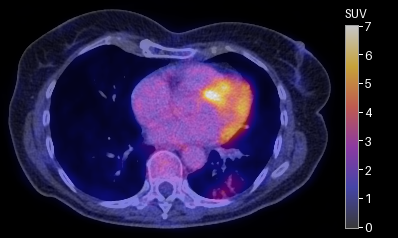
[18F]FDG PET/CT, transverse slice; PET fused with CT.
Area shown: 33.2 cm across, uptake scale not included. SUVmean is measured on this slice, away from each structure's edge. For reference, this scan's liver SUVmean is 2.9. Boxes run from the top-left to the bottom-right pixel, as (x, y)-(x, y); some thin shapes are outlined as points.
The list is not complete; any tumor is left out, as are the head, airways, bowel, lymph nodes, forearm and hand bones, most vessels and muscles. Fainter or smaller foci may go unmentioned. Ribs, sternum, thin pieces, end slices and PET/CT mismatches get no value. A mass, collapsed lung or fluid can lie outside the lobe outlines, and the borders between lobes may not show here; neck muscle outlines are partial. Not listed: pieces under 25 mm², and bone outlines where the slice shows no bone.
Thoracic level.
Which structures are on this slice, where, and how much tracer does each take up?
Structures:
Left lower lobe: outline (240, 146) (257, 146) (269, 155) (248, 185) (239, 170) (233, 167) (217, 184) (209, 187) (204, 196) (193, 190) (189, 177) (201, 171) (206, 163) (212, 167) (216, 165) (224, 173) (228, 167) (227, 159) (234, 162) (258, 155) (245, 153) and (209, 151)-(219, 162); SUVmean 1.0, well below the liver
Right lower lobe: (50, 114)-(152, 201); SUVmean 0.8, well below the liver
Right middle lobe: (50, 46)-(163, 127); SUVmean 0.6, well below the liver
Left upper lobe: (212, 52)-(279, 154); SUVmean 0.8, well below the liver
Myocardium: outline (227, 77) (246, 81) (253, 92) (248, 117) (236, 131) (228, 134) (221, 128) (240, 111) (243, 104) (240, 89) (230, 87) (216, 97) (198, 93) (201, 88); SUVmean 5.4, above the liver
Left atrium: (149, 114)-(220, 142); SUVmean 2.5, similar to the liver
Right atrium: (130, 72)-(171, 125); SUVmean 2.4, below the liver
Left ventricle: (192, 88)-(242, 128); SUVmean 3.7, above the liver
Right ventricle: (169, 63)-(226, 90); SUVmean 2.3, below the liver
Aorta: (183, 146)-(205, 168) and (173, 92)-(192, 110); SUVmean 2.4, below the liver
Left deep back muscles: (170, 205)-(206, 219); SUVmean 1.1
Right deep back muscles: (133, 205)-(160, 219); SUVmean 1.2
Left scapula: (272, 162)-(288, 177)
Sternum: (149, 42)-(191, 58)
Vertebrae (parts of two levels): (137, 151)-(194, 208) and (160, 203)-(171, 211); SUVmean 2.5
Right ribs: (78, 40)-(103, 54) and (46, 83)-(54, 97) and (43, 111)-(48, 125) and (47, 138)-(52, 157) and (60, 169)-(75, 191) and outline (146, 181) (149, 188) (135, 204) (125, 207) (109, 207) (101, 204) (125, 200) (136, 195)
Left ribs: (244, 54)-(266, 70) and (278, 86)-(285, 99) and (281, 111)-(286, 125) and (274, 137)-(280, 157) and (250, 169)-(266, 191) and outline (184, 180) (194, 193) (203, 198) (228, 200) (229, 202) (214, 207) (198, 205) (182, 189)